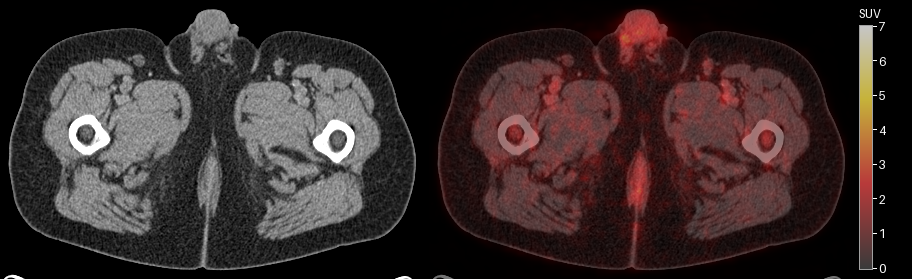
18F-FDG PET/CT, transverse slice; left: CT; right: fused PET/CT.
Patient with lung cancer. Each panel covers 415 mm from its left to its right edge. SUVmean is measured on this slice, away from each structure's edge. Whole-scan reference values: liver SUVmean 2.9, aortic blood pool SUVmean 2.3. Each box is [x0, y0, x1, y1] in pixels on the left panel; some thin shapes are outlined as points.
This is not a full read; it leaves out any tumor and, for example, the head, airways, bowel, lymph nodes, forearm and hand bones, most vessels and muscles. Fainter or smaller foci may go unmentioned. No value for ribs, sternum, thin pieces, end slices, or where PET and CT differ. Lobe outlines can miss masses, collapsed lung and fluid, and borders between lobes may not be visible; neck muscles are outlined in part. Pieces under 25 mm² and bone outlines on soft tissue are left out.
Upper thighs.
Outlined structures:
Left gluteus maximus: [264, 175, 359, 235]; mean SUV 0.7
Right gluteus maximus: [69, 169, 148, 229]; mean SUV 0.6
Left femur: [313, 119, 354, 162]; mean SUV 1.2
Right femur: [68, 114, 109, 154]; mean SUV 1.2